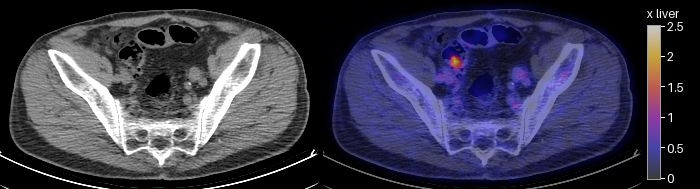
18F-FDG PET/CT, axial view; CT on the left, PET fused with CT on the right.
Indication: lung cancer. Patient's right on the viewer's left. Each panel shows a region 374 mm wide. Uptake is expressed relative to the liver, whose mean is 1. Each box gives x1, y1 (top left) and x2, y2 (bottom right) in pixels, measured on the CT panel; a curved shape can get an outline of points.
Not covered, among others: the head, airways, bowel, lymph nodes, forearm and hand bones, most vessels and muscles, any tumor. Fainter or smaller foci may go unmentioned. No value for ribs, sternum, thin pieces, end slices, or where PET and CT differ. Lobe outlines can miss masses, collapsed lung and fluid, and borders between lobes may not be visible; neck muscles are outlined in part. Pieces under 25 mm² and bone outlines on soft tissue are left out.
The slice passes through the pelvis.
| Structure | Location | Uptake |
|---|---|---|
| left iliac artery | x1=201 y1=77 x2=205 y2=81 | - |
| right iliac artery | x1=113 y1=74 x2=119 y2=81 | - |
| left iliac vein | x1=188 y1=67 x2=200 y2=81 | - |
| right iliac vein | x1=120 y1=72 x2=130 y2=83 | - |
| left deep back muscles | x1=171 y1=154 x2=185 y2=165 | - |
| right deep back muscles | x1=133 y1=151 x2=154 y2=165 | mean uptake 0.3 times the liver's |
| left gluteus maximus | outline 274,122 282,122 283,127 271,139 208,162 199,161 199,157 209,147 227,135 | mean uptake 0.3 times the liver's |
| right gluteus maximus | x1=37 y1=125 x2=126 y2=166 | mean uptake 0.3 times the liver's |
| left gluteus medius | x1=226 y1=56 x2=294 y2=126 | mean uptake 0.3 times the liver's |
| right gluteus medius | x1=23 y1=65 x2=98 y2=129 | mean uptake 0.3 times the liver's |
| left gluteus minimus | outline 268,49 273,49 280,55 268,79 249,98 237,102 235,97 255,77 262,55 | mean uptake 0.2 times the liver's |
| right gluteus minimus | outline 39,56 48,60 59,78 84,100 87,109 77,107 53,87 37,64 | mean uptake 0.4 times the liver's |
| left iliopsoas | outline 249,30 257,34 257,39 242,43 221,72 213,74 208,67 209,58 229,38 | mean uptake 0.2 times the liver's |
| right iliopsoas | x1=53 y1=40 x2=111 y2=84 | mean uptake 0.3 times the liver's |
| left ilium | outline 244,44 259,46 254,72 247,84 232,98 209,138 202,143 202,114 206,99 | mean uptake 0.5 times the liver's |
| right ilium | outline 49,50 70,57 108,91 118,118 116,140 110,136 87,101 64,83 51,60 | mean uptake 0.5 times the liver's |
| sacrum | x1=116 y1=100 x2=205 y2=164 | mean uptake 0.4 times the liver's |